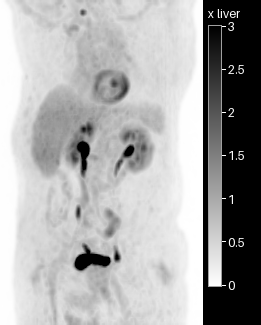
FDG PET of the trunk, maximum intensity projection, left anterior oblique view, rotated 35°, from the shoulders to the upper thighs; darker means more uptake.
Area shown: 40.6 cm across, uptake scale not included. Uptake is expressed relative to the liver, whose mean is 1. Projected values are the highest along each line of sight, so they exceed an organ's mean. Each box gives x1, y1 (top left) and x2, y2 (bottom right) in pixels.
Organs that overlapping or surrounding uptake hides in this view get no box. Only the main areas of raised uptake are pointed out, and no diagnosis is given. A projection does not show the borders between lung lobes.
| Structure | Location | Uptake |
|---|---|---|
| heart | x1=65 y1=62 x2=130 y2=110 | up to 2.5 x liver |
| spleen | x1=118 y1=102 x2=163 y2=135 | around 0.8 on the scale as projected |
| right kidney | x1=62 y1=114 x2=100 y2=170 | peak above the display maximum of 3 x liver |
| left kidney | x1=114 y1=122 x2=154 y2=173 | peak above the display maximum of 3 x liver |
| bladder | x1=71 y1=244 x2=112 y2=278 | peak above the display maximum of 3 x liver |
A focus of increased uptake lies in the right lung field, in or next to the upper lobe of the right lung, at x1=79 y1=9 x2=86 y2=15; up to 2.1 x liver.
Further increased uptake at x1=75 y1=207 x2=81 y2=218 and x1=113 y1=249 x2=121 y2=260 (highest among them: peak above the display maximum of 3 x liver) lies outside the named organs, though on this projection it may overlap them.